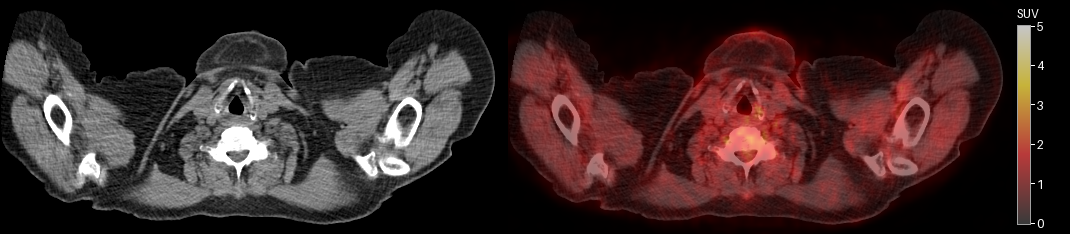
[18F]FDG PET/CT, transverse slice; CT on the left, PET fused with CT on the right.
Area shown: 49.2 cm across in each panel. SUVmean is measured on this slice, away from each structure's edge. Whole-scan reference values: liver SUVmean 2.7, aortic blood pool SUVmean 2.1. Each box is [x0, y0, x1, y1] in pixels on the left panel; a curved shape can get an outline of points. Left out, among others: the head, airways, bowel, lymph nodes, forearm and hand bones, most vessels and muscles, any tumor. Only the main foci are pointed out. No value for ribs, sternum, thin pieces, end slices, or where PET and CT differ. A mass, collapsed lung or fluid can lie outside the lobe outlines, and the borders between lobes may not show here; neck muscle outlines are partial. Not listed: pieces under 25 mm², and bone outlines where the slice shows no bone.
The slice passes through the lower neck.
[{"structure": "left deep back muscles (part)", "location": "[248, 162, 277, 190]", "uptake": "SUVmean about 1.1"}, {"structure": "right deep back muscles (part)", "location": "[200, 163, 230, 188]", "uptake": "SUVmean about 1.1"}, {"structure": "left clavicle", "location": "[354, 153, 377, 175]", "uptake": "SUVmean about 0.8"}, {"structure": "left humerus", "location": "[378, 96, 420, 152]", "uptake": "SUVmean about 0.9"}, {"structure": "right humerus", "location": "[44, 94, 72, 146]", "uptake": "SUVmean about 0.8"}, {"structure": "left scapula", "location": "[376, 145, 408, 175]", "uptake": "SUVmean about 0.8"}, {"structure": "right scapula", "location": "[78, 154, 99, 182]", "uptake": "SUVmean about 0.8"}, {"structure": "cervical vertebra", "location": "[200, 128, 271, 174]", "uptake": "SUVmean about 1.8"}]